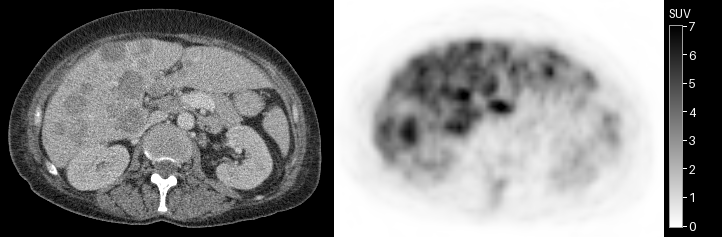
18F-FDG PET/CT, axial slice; CT on the left, PET in inverted gray scale on the right.
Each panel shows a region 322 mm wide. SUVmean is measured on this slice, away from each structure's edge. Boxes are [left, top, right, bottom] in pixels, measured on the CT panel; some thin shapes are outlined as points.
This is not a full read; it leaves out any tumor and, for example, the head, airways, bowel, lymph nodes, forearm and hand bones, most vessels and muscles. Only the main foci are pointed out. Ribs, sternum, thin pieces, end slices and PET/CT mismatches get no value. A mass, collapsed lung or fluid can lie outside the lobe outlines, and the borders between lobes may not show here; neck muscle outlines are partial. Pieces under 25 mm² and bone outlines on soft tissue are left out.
Abdomen.
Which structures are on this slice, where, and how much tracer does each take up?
The left kidney is at [216, 126, 272, 188], SUVmean about 1.6. Right kidney [67, 144, 129, 190]: SUVmean about 2.2. The liver is at [87, 40, 265, 93] and [42, 64, 128, 167] and [115, 68, 134, 86] and [137, 84, 146, 125] and [98, 72, 108, 90] and [130, 58, 137, 63], SUVmean about 3.1. Pancreas [199, 92, 238, 123]: SUVmean about 1.6. Spleen, [263, 106, 289, 154], SUVmean about 2.6. Stomach [233, 91, 262, 116]: SUVmean about 2.3. The aorta is at [176, 112, 194, 128], SUVmean about 1.4. Inferior vena cava at [146, 111, 166, 125]. Portal and splenic vein, [181, 92, 214, 111], SUVmean about 1.8. Left deep back muscles [169, 184, 225, 217]: SUVmean about 0.5. The right deep back muscles are at [99, 181, 157, 216], SUVmean about 0.6. Left psoas at [193, 152, 202, 173]. Right psoas: [132, 149, 138, 167]. Vertebra at outline 153,174 162,180 170,177 175,177 176,180 164,195 164,207 166,208 164,211 159,210 160,192 159,188 151,181. Right rib at [49, 166, 55, 173].
There is also increased uptake at [105, 63, 150, 133], [77, 60, 97, 99], [102, 43, 147, 79], [66, 119, 82, 144], [155, 100, 176, 112] and [149, 77, 162, 95] (brightest of these: peak over SUV 7, where the scale ends).